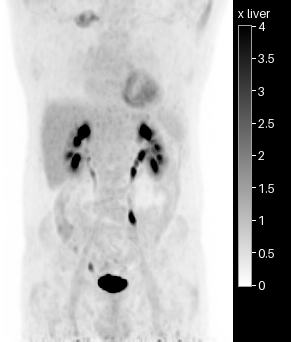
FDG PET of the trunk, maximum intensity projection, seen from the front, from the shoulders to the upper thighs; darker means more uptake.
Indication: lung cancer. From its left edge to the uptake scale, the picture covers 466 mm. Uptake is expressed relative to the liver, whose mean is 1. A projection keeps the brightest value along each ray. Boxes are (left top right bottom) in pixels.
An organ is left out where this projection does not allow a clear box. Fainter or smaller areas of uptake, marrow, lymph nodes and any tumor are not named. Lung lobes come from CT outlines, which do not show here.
[{"structure": "heart", "location": "(81 64 162 115)", "uptake": "peak uptake 2.2 times the liver's mean"}, {"structure": "liver", "location": "(39 99 139 195)", "uptake": "projected value about 1.1 x the liver's mean"}, {"structure": "spleen", "location": "(135 104 184 150)", "uptake": "projected value about 0.9 x the liver's mean"}, {"structure": "right kidney", "location": "(57 116 96 185)", "uptake": "peak above 4 times the liver's mean, the top of the scale"}, {"structure": "left kidney", "location": "(132 121 169 187)", "uptake": "peak above 4 times the liver's mean, the top of the scale"}, {"structure": "urinary bladder", "location": "(96 274 129 295)", "uptake": "peak above 4 times the liver's mean, the top of the scale"}]
A focus of increased uptake lies in the right lung field, in or next to the right upper lobe, at (76 11 100 27); peak uptake 2.2 times the liver's mean.
Further increased uptake at (87 264 93 270) (peak uptake 2.7 times the liver's mean) lies outside the named organs, though on this projection it may overlap them. There is also increased uptake at (127 209 136 225) on this projection (peak above 4 times the liver's mean, the top of the scale).